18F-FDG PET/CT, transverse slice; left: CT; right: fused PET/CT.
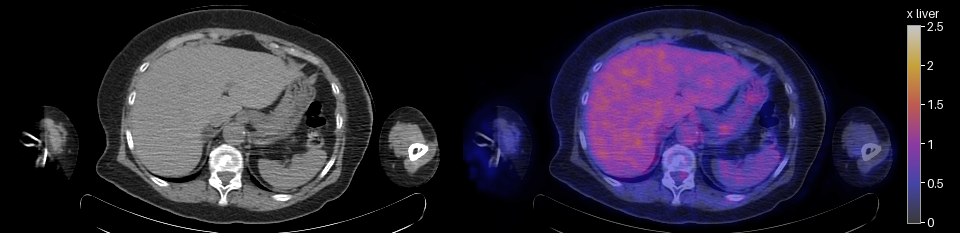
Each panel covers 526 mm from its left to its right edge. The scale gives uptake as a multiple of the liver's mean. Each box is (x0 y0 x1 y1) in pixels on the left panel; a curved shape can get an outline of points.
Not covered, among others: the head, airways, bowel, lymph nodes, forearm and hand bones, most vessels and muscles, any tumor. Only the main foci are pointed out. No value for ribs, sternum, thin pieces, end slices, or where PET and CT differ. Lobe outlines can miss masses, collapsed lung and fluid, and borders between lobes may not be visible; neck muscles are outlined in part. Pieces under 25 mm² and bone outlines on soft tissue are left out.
Abdomen.
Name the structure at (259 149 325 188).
Spleen, about 0.7 x liver.
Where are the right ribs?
At (140 62 148 71) and (129 92 134 104) and (127 130 132 149) and (148 174 167 185).
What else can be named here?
Vertebrae (parts of two levels): (209 178 220 182) and (231 180 240 186) and outline 210,183 217,183 224,187 235,184 238,187 230,189 225,195 226,202 221,204 219,202 221,199 219,190
Lower lobe of the left lung: (252 178 263 187)
Aorta: (223 123 245 145); about 0.9 x liver
Stomach with its contents: (246 78 315 145); about 0.8 x liver
Lower lobe of the right lung: (177 175 195 180)
Right paraspinal muscles: (171 183 217 202); about 0.4 x liver
Left ribs: (332 83 338 93) and (337 113 341 128) and (321 156 335 176) and (270 195 291 200)
IVC: (209 115 223 125)
Left paraspinal muscles: (228 188 271 209); about 0.5 x liver
Left humerus: (409 143 427 160); about 0.2 x liver
Liver: (132 44 302 175); mean uptake on this slice 1.0 times the whole liver's mean